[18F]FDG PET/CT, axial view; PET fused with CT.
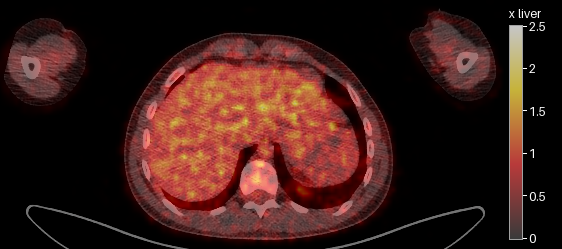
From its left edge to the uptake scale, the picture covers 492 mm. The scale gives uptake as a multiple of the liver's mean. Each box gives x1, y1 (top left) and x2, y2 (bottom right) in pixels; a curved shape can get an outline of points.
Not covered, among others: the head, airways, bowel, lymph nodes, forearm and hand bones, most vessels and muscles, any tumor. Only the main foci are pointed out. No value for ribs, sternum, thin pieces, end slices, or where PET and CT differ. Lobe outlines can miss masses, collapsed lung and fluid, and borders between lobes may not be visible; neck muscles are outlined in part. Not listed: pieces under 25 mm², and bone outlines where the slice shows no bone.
Level of the lung bases and upper abdomen.
| Structure | Location | Uptake |
|---|---|---|
| liver | x1=150 y1=63 x2=331 y2=199 | here 1.1 times the whole liver's mean |
| lower lobe of the left lung | outline 335,96 349,96 357,109 364,129 366,170 346,201 334,207 305,207 293,201 279,181 275,143 280,145 287,171 301,185 334,185 346,180 358,165 359,148 347,114 333,102 | about 0.4 x liver |
| lower lobe of the right lung | outline 252,145 257,147 244,162 234,193 223,204 209,210 189,210 178,207 167,198 166,192 184,202 211,199 232,179 239,152 and x1=170 y1=77 x2=182 y2=89 | - |
| upper lobe of the left lung | x1=325 y1=77 x2=349 y2=96 | - |
| spleen | x1=293 y1=125 x2=355 y2=181 | about 0.7 x liver |
| stomach with its contents | x1=282 y1=123 x2=309 y2=159 | about 1.1 x liver |
| heart muscle | outline 301,70 311,70 322,81 322,88 316,96 298,97 295,94 292,86 | - |
| left ventricle | x1=298 y1=74 x2=317 y2=96 | about 1.2 x liver |
| right ventricle | x1=280 y1=69 x2=299 y2=86 | - |
| aorta | x1=258 y1=142 x2=274 y2=158 | about 1.1 x liver |
| left paraspinal muscles | x1=264 y1=211 x2=320 y2=230 | about 0.3 x liver |
| right paraspinal muscles | x1=208 y1=211 x2=257 y2=228 | about 0.2 x liver |
| left humerus | x1=456 y1=52 x2=477 y2=73 | about 0.3 x liver |
| right humerus | x1=21 y1=56 x2=40 y2=78 | about 0.3 x liver |
| vertebra | x1=240 y1=161 x2=276 y2=194 and x1=243 y1=200 x2=279 y2=216 | about 0.9 x liver |
| right ribs | x1=166 y1=67 x2=183 y2=86 and x1=147 y1=103 x2=156 y2=119 and x1=143 y1=129 x2=148 y2=148 and x1=143 y1=161 x2=150 y2=179 and x1=163 y1=200 x2=182 y2=214 and x1=212 y1=207 x2=224 y2=214 | - |
| left ribs | x1=348 y1=86 x2=360 y2=105 and x1=363 y1=118 x2=371 y2=134 and x1=368 y1=141 x2=373 y2=157 and x1=365 y1=167 x2=371 y2=185 and x1=334 y1=201 x2=351 y2=216 and x1=291 y1=203 x2=307 y2=212 | - |